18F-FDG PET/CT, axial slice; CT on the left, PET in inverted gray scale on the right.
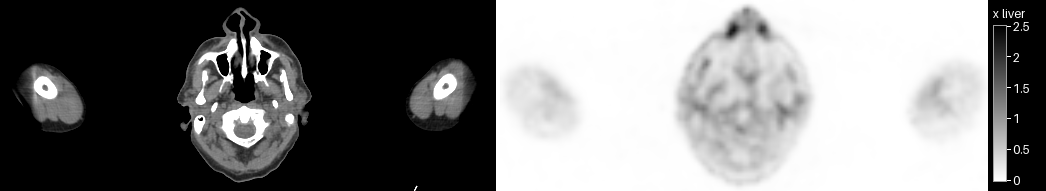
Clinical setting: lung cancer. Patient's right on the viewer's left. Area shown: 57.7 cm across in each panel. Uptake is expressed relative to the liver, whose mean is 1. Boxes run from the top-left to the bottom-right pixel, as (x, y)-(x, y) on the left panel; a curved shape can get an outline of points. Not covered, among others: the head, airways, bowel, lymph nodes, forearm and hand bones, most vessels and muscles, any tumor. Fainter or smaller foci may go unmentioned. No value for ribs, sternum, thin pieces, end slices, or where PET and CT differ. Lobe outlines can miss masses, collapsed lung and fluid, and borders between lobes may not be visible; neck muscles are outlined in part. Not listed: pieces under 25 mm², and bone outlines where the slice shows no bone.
Level of the upper cervical spine.
Outlined structures:
- Left humerus: (434, 74)-(456, 98); mean uptake 0.6 times the liver's
- Right humerus: (35, 76)-(56, 98); mean uptake 0.4 times the liver's
- Cervical vertebrae (parts of two levels): (223, 107)-(267, 147) and (240, 113)-(248, 122)
There is a focus of increased uptake at the level of the upper neck, over 4 cm in front of the spine, near the midline (peak uptake 2.3 times the liver's mean), at (230, 22)-(243, 37). A focus of increased uptake lies at the level of the upper neck, over 4 cm in front of the spine, at (261, 24)-(270, 34); peak uptake 1.9 times the liver's mean.